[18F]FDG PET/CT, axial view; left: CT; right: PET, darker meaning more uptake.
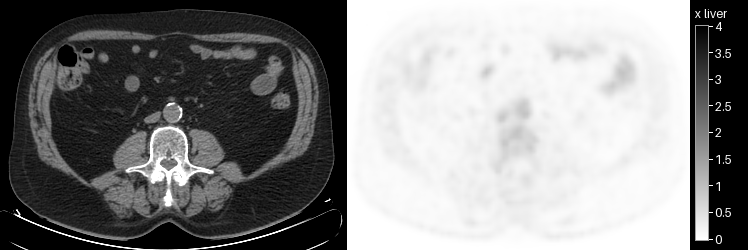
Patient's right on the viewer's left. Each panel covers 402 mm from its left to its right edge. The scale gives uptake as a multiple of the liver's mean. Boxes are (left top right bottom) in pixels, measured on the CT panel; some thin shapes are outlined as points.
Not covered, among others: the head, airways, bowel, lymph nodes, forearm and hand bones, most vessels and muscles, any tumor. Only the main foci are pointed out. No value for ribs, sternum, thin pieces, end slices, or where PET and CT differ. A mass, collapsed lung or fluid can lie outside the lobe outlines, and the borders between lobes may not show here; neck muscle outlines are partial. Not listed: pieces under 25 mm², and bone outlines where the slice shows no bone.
Abdominal level.
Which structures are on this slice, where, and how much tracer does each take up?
Outlined structures:
- Aorta: (163 103 181 122); about 0.8 x liver
- IVC: (145 112 159 122)
- Left paraspinal muscles: (175 175 227 214); about 0.2 x liver
- Right paraspinal muscles: (107 177 162 214); about 0.3 x liver
- Left psoas muscle: (191 130 220 165); about 0.2 x liver
- Right psoas muscle: (116 133 144 168); about 0.2 x liver
- Vertebrae (parts of two levels): outline 164,127 177,128 184,134 187,160 191,165 212,172 194,172 185,182 177,170 170,173 168,182 163,170 156,172 153,182 141,172 127,172 128,168 148,162 151,137 154,131 and (156 173 163 180) and (174 173 180 181) and (164 192 171 205); about 0.6 x liver